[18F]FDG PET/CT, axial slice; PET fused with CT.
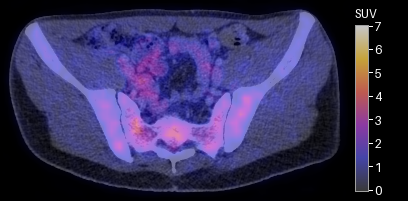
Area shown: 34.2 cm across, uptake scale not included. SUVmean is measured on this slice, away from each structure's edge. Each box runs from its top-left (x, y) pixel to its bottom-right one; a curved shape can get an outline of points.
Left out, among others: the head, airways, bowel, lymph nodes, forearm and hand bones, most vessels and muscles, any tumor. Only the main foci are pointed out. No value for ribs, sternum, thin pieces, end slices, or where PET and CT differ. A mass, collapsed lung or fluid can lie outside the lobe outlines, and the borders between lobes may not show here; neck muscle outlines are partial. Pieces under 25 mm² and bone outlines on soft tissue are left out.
Pelvis.
Left iliac artery at (216, 59) to (223, 65). Right iliac artery: (121, 54) to (128, 61). Left iliac vein at (212, 68) to (223, 84). Right iliac vein at (124, 63) to (134, 78). The left deep back muscles are at (181, 156) to (208, 172), SUVmean about 0.8. Right deep back muscles (139, 153) to (169, 173): SUVmean about 0.7. The left gluteus maximus is at outline (307, 109) (314, 111) (314, 122) (305, 136) (245, 164) (226, 165) (227, 160) (250, 139) (285, 125), SUVmean about 0.7. Right gluteus maximus, outline (49, 117) (60, 120) (76, 136) (103, 146) (123, 167) (104, 164) (56, 142) (47, 125), SUVmean about 0.7. Left gluteus medius outline (318, 43) (323, 43) (328, 49) (329, 64) (322, 84) (311, 99) (274, 121) (256, 124) (276, 89) (291, 82) (307, 67): SUVmean about 0.9. Right gluteus medius outline (24, 59) (91, 111) (100, 126) (100, 136) (87, 138) (60, 116) (45, 112) (35, 104) (19, 73) (19, 62): SUVmean about 0.8. The left gluteus minimus is at outline (310, 37) (314, 39) (315, 47) (306, 67) (291, 81) (275, 88) (295, 67). Right gluteus minimus: outline (29, 48) (44, 65) (48, 66) (53, 73) (57, 74) (68, 85) (61, 84) (42, 73) (30, 58). The left iliopsoas is at (221, 25) to (297, 87), SUVmean about 1.0. Right iliopsoas (53, 40) to (125, 87): SUVmean about 1.1. Left ilium, outline (301, 13) (311, 14) (314, 22) (297, 61) (258, 100) (243, 138) (237, 147) (227, 152) (224, 133) (233, 93) (242, 86) (255, 85) (265, 79) (289, 53) (298, 36), SUVmean about 1.9. Right ilium outline (35, 22) (57, 58) (79, 80) (95, 89) (114, 89) (120, 111) (118, 121) (131, 161) (119, 158) (113, 152) (89, 99) (39, 56) (25, 33) (25, 28): SUVmean about 1.9. Sacrum, (118, 96) to (229, 172), SUVmean about 2.7.